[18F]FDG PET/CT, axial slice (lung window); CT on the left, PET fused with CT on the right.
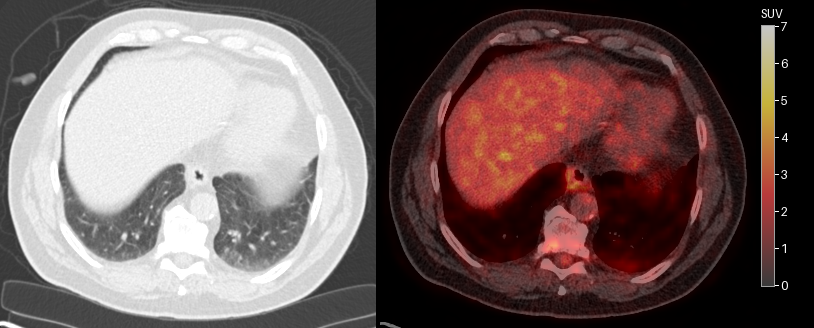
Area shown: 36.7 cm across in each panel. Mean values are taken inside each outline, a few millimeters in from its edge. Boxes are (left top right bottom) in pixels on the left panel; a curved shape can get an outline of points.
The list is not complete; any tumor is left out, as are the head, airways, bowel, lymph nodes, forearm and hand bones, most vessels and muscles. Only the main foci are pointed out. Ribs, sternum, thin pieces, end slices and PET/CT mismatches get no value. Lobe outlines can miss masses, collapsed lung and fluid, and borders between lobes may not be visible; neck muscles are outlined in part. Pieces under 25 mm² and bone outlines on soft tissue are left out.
Level of the lung bases and upper abdomen.
The liver is at (66 59 232 203), mean SUV 2.5. The lower lobe of the left lung is at (213 173 315 272), mean SUV 0.8, well below the liver. The lower lobe of the right lung is at outline 63,126 65,171 79,197 94,209 121,207 166,166 182,164 184,167 184,189 162,209 155,245 142,256 122,262 102,259 89,251 72,231 66,220 59,179, mean SUV 0.7, well below the liver. Middle lobe of the right lung: outline 122,46 147,48 114,55 71,106 72,98 97,61 109,49. Upper lobe of the left lung at (297 158 316 180). Heart muscle (226 89 296 163): mean SUV 1.4, below the liver. Left ventricle at (271 98 287 117). Right ventricle, (231 83 267 112), mean SUV 1.2, below the liver. The aorta is at (191 193 218 220), mean SUV 1.5, below the liver. IVC at (160 147 179 163). Left paraspinal muscles (188 277 242 297): mean SUV 0.7. Right paraspinal muscles, (114 270 176 292), mean SUV 0.7. The sternum is at (186 36 202 42). The vertebrae (parts of two levels) are at (166 227 204 256) and outline 163,261 173,264 179,269 188,269 201,264 207,274 212,275 212,282 205,274 199,272 189,272 182,279 170,269 160,268 and (179 286 184 294). Right ribs at (59 93 70 125) and (51 163 59 192) and outline 62,224 81,244 85,254 101,266 91,265 84,257 80,256 63,234 and (156 244 165 257). Left ribs: (317 118 325 149) and (311 190 321 223) and (202 249 208 258) and (251 261 289 282).